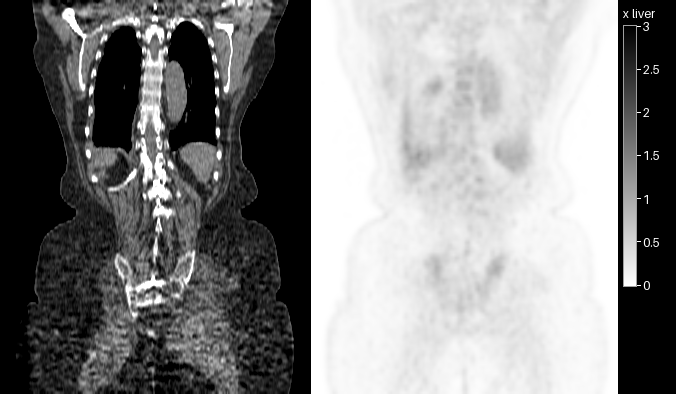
18F-FDG PET/CT, coronal view; CT on the left, PET in inverted gray scale on the right.
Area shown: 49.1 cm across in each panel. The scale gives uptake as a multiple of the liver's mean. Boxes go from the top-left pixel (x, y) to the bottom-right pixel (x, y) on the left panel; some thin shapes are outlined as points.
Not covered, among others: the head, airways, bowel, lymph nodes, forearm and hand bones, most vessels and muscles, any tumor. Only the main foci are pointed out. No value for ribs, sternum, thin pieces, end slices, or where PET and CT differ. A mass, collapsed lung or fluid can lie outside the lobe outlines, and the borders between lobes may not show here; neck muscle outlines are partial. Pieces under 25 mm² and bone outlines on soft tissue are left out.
The plane lies in the back part of the trunk.
Structures:
- Liver: (95, 150) to (116, 165)
- Left lower lobe: (169, 50) to (216, 149); mean uptake 0.4 times the liver's
- Right lower lobe: (95, 59) to (139, 146); mean uptake 0.3 times the liver's
- Left upper lobe: (170, 22) to (212, 74); mean uptake 0.3 times the liver's
- Right upper lobe: (98, 28) to (140, 77); mean uptake 0.2 times the liver's
- Spleen: (180, 144) to (214, 180); mean uptake 0.8 times the liver's
- Aorta: (166, 59) to (186, 121); mean uptake 0.7 times the liver's
- Left deep back muscles: (157, 197) to (195, 274) and (158, 0) to (173, 24); mean uptake 0.3 times the liver's
- Right deep back muscles: (114, 188) to (152, 284) and (133, 0) to (151, 27); mean uptake 0.3 times the liver's
- Left gluteus maximus: (168, 260) to (237, 393); mean uptake 0.3 times the liver's
- Right gluteus maximus: (79, 260) to (135, 393); mean uptake 0.3 times the liver's
- Left ilium: (176, 250) to (194, 284); mean uptake 0.8 times the liver's
- Right ilium: (115, 253) to (130, 277); mean uptake 0.7 times the liver's
- Sacrum and coccyx: (125, 275) to (182, 315); mean uptake 0.6 times the liver's
- Left clavicle: (223, 0) to (233, 5)
- Left scapula: outline (217, 25) (233, 25) (233, 30) (231, 34) (231, 62) (229, 66) (229, 80) (227, 93) (224, 90) (224, 88) (228, 80) (228, 69) (231, 50) (228, 34) (226, 33) (225, 30) (223, 30) (222, 27) (217, 27) and (237, 0) to (251, 8)
- Right scapula: outline (64, 9) (72, 9) (74, 21) (83, 34) (91, 34) (97, 28) (102, 28) (97, 33) (93, 33) (92, 37) (86, 37) (83, 44) (80, 63) (80, 74) (84, 84) (83, 90) (81, 90) (79, 80) (80, 53) (83, 41) (80, 34) (76, 33) (66, 19) (63, 18); mean uptake 0.4 times the liver's
- Vertebrae (parts of 16 levels): (154, 3) to (155, 8) and (152, 16) to (157, 21) and (135, 19) to (139, 27) and (166, 19) to (171, 27) and (146, 25) to (162, 33) and (143, 34) to (151, 43) and (158, 34) to (163, 43) and (145, 50) to (163, 65) and (144, 63) to (162, 80) and (142, 81) to (161, 93) and (141, 94) to (159, 105) and (141, 106) to (159, 121) and (141, 122) to (145, 133) and (154, 122) to (159, 133) and (141, 138) to (145, 149) and (156, 138) to (161, 149) and (140, 153) to (151, 177) and (155, 153) to (165, 177) and (149, 169) to (170, 196) and (143, 178) to (146, 183) and (166, 188) to (171, 199) and (177, 191) to (179, 196) and (143, 194) to (146, 199) and (152, 197) to (168, 215) and (169, 210) to (173, 215) and (155, 219) to (161, 230) and (153, 238) to (157, 252); mean uptake 0.8 times the liver's
- Right ribs: (113, 19) to (132, 24) and (137, 31) to (140, 37) and (100, 34) to (106, 43) and (142, 47) to (146, 52) and (96, 50) to (99, 58) and (92, 69) to (94, 77) and (89, 84) to (92, 96) and (89, 106) to (91, 115) and (138, 122) to (139, 127) and (85, 128) to (88, 137) and (136, 144) to (139, 146) and (86, 150) to (89, 158) and (125, 169) to (135, 183) and (92, 175) to (96, 180) and (108, 188) to (117, 193)
- Left ribs: (172, 19) to (183, 27) and (193, 19) to (202, 27) and (166, 31) to (170, 37) and (208, 38) to (213, 46) and (163, 47) to (167, 52) and (212, 53) to (216, 62) and (215, 72) to (217, 77) and (215, 88) to (218, 96) and (215, 106) to (218, 118) and (161, 122) to (163, 127) and (216, 128) to (219, 137) and (163, 141) to (168, 146) and (217, 150) to (220, 158) and (168, 163) to (172, 168) and (215, 172) to (217, 180)